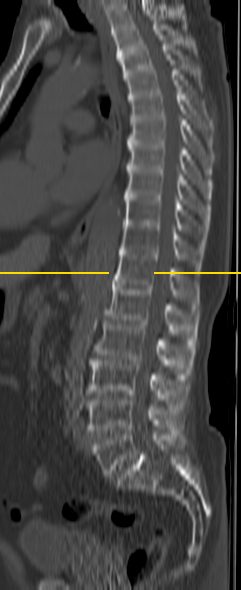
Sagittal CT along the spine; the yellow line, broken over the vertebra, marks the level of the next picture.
The slice is at T12.
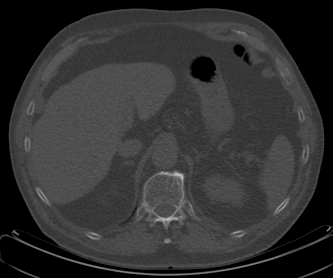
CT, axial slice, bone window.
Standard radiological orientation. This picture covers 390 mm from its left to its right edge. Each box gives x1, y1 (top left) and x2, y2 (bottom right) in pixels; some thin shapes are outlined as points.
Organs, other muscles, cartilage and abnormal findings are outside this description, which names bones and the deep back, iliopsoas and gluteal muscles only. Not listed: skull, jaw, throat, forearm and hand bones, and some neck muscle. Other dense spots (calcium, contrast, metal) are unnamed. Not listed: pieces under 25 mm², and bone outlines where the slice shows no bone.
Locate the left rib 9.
At x1=302 y1=146 x2=307 y2=162.
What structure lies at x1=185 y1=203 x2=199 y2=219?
Left rib 12.
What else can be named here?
Left rib 11: x1=231 y1=230 x2=246 y2=237
Right paraspinal muscles: x1=105 y1=225 x2=161 y2=251
Left paraspinal muscles: x1=172 y1=224 x2=227 y2=251
Part of T11: x1=164 y1=239 x2=169 y2=242
Right rib 12: x1=137 y1=207 x2=144 y2=219
Right rib 11: x1=85 y1=232 x2=100 y2=239
Right rib 8: x1=27 y1=101 x2=33 y2=114
Right rib 10: x1=36 y1=187 x2=49 y2=205
Left rib 8: x1=298 y1=108 x2=304 y2=121
Right rib 9: x1=24 y1=137 x2=29 y2=151
Left rib 10: x1=274 y1=198 x2=289 y2=213
T12: x1=143 y1=172 x2=185 y2=228
Left rib 7: x1=282 y1=72 x2=290 y2=83